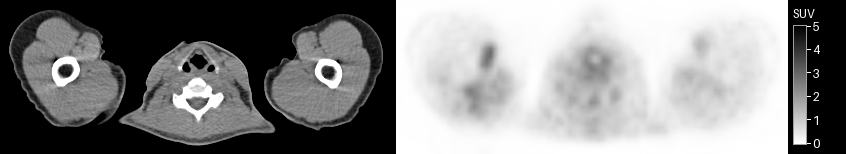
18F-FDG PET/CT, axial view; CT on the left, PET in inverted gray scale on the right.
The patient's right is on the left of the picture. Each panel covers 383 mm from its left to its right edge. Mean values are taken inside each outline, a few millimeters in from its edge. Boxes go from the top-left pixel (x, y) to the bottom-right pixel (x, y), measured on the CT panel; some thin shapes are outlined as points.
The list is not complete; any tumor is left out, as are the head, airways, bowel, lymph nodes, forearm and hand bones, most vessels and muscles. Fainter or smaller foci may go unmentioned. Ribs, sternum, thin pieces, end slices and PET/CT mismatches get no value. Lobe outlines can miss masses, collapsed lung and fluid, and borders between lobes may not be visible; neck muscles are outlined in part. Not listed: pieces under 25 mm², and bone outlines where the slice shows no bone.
Middle of the neck.
[{"structure": "left deep back muscles (part)", "location": "(206, 114) to (219, 127)"}, {"structure": "right deep back muscles (part)", "location": "(177, 120) to (185, 125)"}, {"structure": "left humerus", "location": "(315, 58) to (341, 88)", "uptake": "SUVmean 0.6"}, {"structure": "right humerus", "location": "(52, 56) to (79, 86)", "uptake": "SUVmean 0.6"}, {"structure": "cervical vertebrae (parts of two levels)", "location": "(189, 79) to (205, 85) and outline (184, 86) (195, 94) (202, 93) (210, 86) (210, 95) (220, 93) (222, 99) (197, 118) (193, 112) (175, 104) (172, 99) (174, 94) (183, 95)"}]
A focus of increased uptake lies in the right arm or shoulder, at (89, 48) to (95, 63); peak SUV 2.9 in this picture.